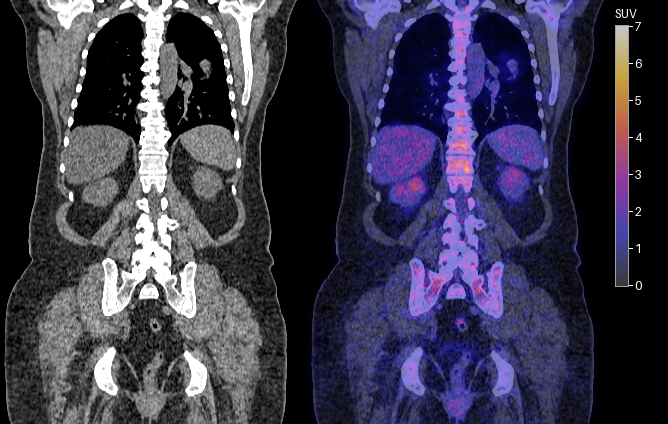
FDG PET/CT, coronal view; left: CT; right: fused PET/CT.
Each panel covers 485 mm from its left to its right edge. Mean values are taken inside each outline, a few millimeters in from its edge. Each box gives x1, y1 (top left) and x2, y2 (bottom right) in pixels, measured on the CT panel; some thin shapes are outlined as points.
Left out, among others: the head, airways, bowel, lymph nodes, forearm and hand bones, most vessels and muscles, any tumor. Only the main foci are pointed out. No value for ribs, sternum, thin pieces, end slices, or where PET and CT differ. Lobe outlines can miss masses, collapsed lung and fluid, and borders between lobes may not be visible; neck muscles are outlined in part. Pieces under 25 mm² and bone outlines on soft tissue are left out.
The plane lies in the back part of the trunk.
Left kidney x1=193 y1=167 x2=221 y2=196: SUVmean about 2.3, above the liver. Right kidney, x1=82 y1=176 x2=117 y2=203, SUVmean about 2.5, above the liver. The liver is at x1=65 y1=126 x2=127 y2=183, SUVmean about 2.0. The left lower lobe is at x1=166 y1=73 x2=232 y2=145 and x1=178 y1=69 x2=187 y2=82, SUVmean about 0.7, well below the liver. Right lower lobe x1=71 y1=60 x2=142 y2=142: SUVmean about 0.5, well below the liver. Left upper lobe x1=166 y1=13 x2=225 y2=80: SUVmean about 0.5, well below the liver. The right upper lobe is at x1=86 y1=13 x2=141 y2=72, SUVmean about 0.5, well below the liver. Spleen, x1=180 y1=126 x2=235 y2=168, SUVmean about 1.7, similar to the liver. The aorta is at x1=159 y1=43 x2=177 y2=98, SUVmean about 1.4, below the liver. The left deep back muscles are at x1=171 y1=240 x2=193 y2=260, SUVmean about 0.7. The right deep back muscles are at x1=112 y1=223 x2=134 y2=260, SUVmean about 0.9. The left gluteus maximus is at x1=212 y1=289 x2=257 y2=412, SUVmean about 0.6. Right gluteus maximus, x1=41 y1=287 x2=79 y2=415, SUVmean about 0.6. Left gluteus medius, x1=195 y1=263 x2=219 y2=329, SUVmean about 0.7. Right gluteus medius x1=79 y1=263 x2=103 y2=316: SUVmean about 0.7. The left psoas is at x1=168 y1=180 x2=178 y2=205. The right psoas is at x1=128 y1=176 x2=139 y2=198, SUVmean about 0.8. Left ilium, x1=180 y1=261 x2=195 y2=318, SUVmean about 2.2. The left ischium is at x1=184 y1=351 x2=205 y2=395, SUVmean about 1.5. Right ilium x1=102 y1=259 x2=117 y2=314: SUVmean about 2.1. Right ischium x1=94 y1=347 x2=116 y2=395: SUVmean about 1.6. Sacrum, x1=115 y1=270 x2=145 y2=310 and x1=154 y1=272 x2=184 y2=312 and x1=138 y1=283 x2=158 y2=297, SUVmean about 2.4. Left clavicle at x1=208 y1=0 x2=218 y2=3. Right clavicle: x1=96 y1=0 x2=103 y2=1. Left humerus, x1=238 y1=0 x2=264 y2=12, SUVmean about 1.0. Right humerus, x1=46 y1=0 x2=72 y2=10, SUVmean about 1.1. Left scapula outline 219,0 225,0 226,2 236,0 242,9 251,13 248,34 251,82 245,104 241,102 245,77 240,30 232,14 220,12 218,8: SUVmean about 1.3. Right scapula, x1=57 y1=0 x2=92 y2=29, SUVmean about 1.5. Vertebrae (parts of 18 levels), x1=142 y1=0 x2=147 y2=1 and x1=162 y1=0 x2=170 y2=1 and x1=132 y1=0 x2=149 y2=10 and x1=150 y1=2 x2=170 y2=14 and x1=145 y1=15 x2=163 y2=29 and x1=145 y1=30 x2=161 y2=42 and x1=144 y1=41 x2=160 y2=53 and x1=144 y1=54 x2=158 y2=67 and x1=147 y1=68 x2=158 y2=80 and x1=148 y1=81 x2=158 y2=91 and x1=146 y1=94 x2=161 y2=106 and x1=145 y1=107 x2=163 y2=121 and x1=144 y1=122 x2=163 y2=136 and x1=141 y1=139 x2=165 y2=153 and x1=138 y1=156 x2=165 y2=172 and x1=140 y1=176 x2=165 y2=190 and x1=136 y1=197 x2=148 y2=211 and x1=161 y1=197 x2=167 y2=209 and x1=136 y1=214 x2=153 y2=245 and x1=157 y1=214 x2=178 y2=241 and x1=135 y1=233 x2=139 y2=243 and x1=165 y1=235 x2=170 y2=249 and x1=140 y1=240 x2=165 y2=264 and x1=132 y1=250 x2=137 y2=264 and x1=165 y1=251 x2=170 y2=264 and x1=138 y1=257 x2=165 y2=273, SUVmean about 2.9. The right ribs are at x1=121 y1=0 x2=131 y2=8 and x1=138 y1=13 x2=144 y2=22 and x1=98 y1=19 x2=108 y2=25 and x1=88 y1=34 x2=93 y2=40 and x1=82 y1=51 x2=87 y2=57 and x1=80 y1=68 x2=84 y2=76 and x1=77 y1=84 x2=80 y2=91 and x1=72 y1=99 x2=76 y2=108 and x1=68 y1=116 x2=72 y2=127 and x1=65 y1=137 x2=67 y2=145 and x1=60 y1=163 x2=64 y2=172 and x1=69 y1=191 x2=72 y2=200. Left ribs: x1=175 y1=0 x2=186 y2=8 and x1=165 y1=15 x2=169 y2=20 and x1=201 y1=17 x2=211 y2=23 and x1=213 y1=30 x2=220 y2=37 and x1=220 y1=45 x2=226 y2=52 and x1=224 y1=60 x2=229 y2=67 and x1=227 y1=75 x2=231 y2=83 and x1=229 y1=92 x2=233 y2=100 and x1=232 y1=109 x2=235 y2=117 and x1=234 y1=131 x2=237 y2=140 and x1=236 y1=158 x2=239 y2=166 and x1=232 y1=184 x2=234 y2=194.
On PET there is increased uptake at x1=105 y1=184 x2=106 y2=187, in or next to the right kidney (peak SUV 4.1 in this picture).